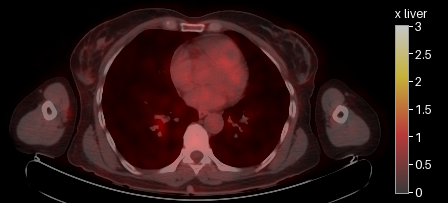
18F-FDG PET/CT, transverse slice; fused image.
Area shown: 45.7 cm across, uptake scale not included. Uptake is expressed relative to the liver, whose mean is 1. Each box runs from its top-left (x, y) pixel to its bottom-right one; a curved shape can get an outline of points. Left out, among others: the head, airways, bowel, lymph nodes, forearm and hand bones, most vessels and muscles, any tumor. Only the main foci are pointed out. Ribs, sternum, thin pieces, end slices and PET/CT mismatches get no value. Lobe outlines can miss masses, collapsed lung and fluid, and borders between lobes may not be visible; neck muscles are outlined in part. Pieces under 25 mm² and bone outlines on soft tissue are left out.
Thoracic level.
| Structure | Location | Uptake |
|---|---|---|
| lower lobe of the left lung | (210, 90) to (288, 167) | about 0.3 x liver |
| lower lobe of the right lung | (102, 83) to (197, 168) | about 0.4 x liver |
| middle lobe of the right lung | (103, 30) to (195, 97) | about 0.3 x liver |
| upper lobe of the left lung | outline (229, 32) (238, 33) (256, 46) (277, 68) (286, 89) (251, 102) (243, 102) (251, 88) (251, 68) (243, 50) | about 0.2 x liver |
| heart muscle | (219, 65) to (246, 97) | - |
| left atrium | (184, 85) to (226, 110) | about 0.8 x liver |
| right atrium | (168, 48) to (192, 90) | about 0.7 x liver |
| left ventricle | (211, 70) to (231, 90) | - |
| right ventricle | (200, 39) to (240, 65) | about 0.6 x liver |
| aorta | (205, 113) to (223, 134) and (194, 65) to (210, 82) | about 0.7 x liver |
| left paraspinal muscles | (200, 167) to (230, 181) | about 0.4 x liver |
| right paraspinal muscles | (167, 166) to (192, 180) | about 0.4 x liver |
| left humerus | (333, 105) to (347, 122) | - |
| right humerus | (42, 101) to (56, 119) | - |
| sternum | (180, 23) to (204, 31) | - |
| vertebrae (parts of two levels) | (183, 126) to (209, 162) and (191, 165) to (202, 172) | - |
| right ribs | (104, 54) to (116, 75) and (97, 89) to (101, 103) and (99, 113) to (104, 127) and (107, 134) to (115, 151) and (155, 150) to (184, 172) and (122, 161) to (139, 174) | - |
| left ribs | (265, 52) to (279, 69) and (286, 83) to (293, 95) and (289, 103) to (294, 117) and (281, 125) to (287, 140) and (210, 152) to (245, 170) and (257, 153) to (274, 169) | - |